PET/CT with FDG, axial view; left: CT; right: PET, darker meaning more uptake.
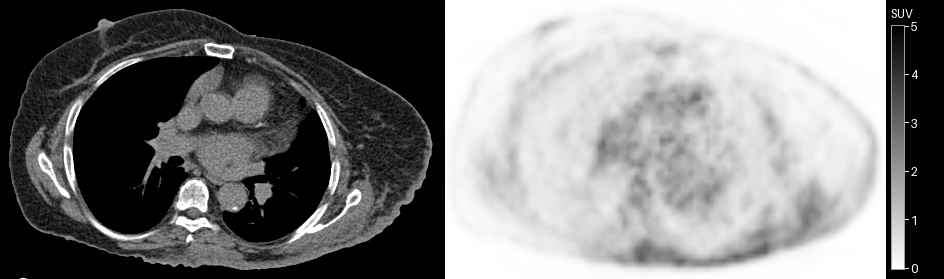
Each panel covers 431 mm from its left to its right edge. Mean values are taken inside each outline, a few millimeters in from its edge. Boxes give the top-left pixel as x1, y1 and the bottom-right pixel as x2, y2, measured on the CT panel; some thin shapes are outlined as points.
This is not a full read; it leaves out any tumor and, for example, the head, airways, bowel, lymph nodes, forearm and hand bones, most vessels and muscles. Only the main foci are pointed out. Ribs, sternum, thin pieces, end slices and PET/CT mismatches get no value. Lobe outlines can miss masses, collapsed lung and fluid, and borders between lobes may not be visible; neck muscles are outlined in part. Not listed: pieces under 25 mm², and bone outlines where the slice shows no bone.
Chest.
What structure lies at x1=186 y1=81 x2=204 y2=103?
Right atrium.
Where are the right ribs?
At x1=96 y1=59 x2=138 y2=86 and x1=66 y1=102 x2=81 y2=133 and x1=65 y1=147 x2=75 y2=192 and x1=94 y1=222 x2=122 y2=237 and x1=135 y1=233 x2=151 y2=238.
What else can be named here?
Pulmonary trunk: x1=231 y1=77 x2=272 y2=121; mean SUV 1.8
Pulmonary artery: x1=159 y1=137 x2=190 y2=155; mean SUV 2.1
Right paraspinal muscles: x1=157 y1=227 x2=185 y2=243; mean SUV 1.1
Upper lobe of the left lung: x1=260 y1=111 x2=330 y2=218; mean SUV 0.8
Left scapula: outline 354,190 360,193 360,199 357,203 350,206 329,224 310,232 318,223 327,223 334,219 343,210 348,195
Aorta: x1=200 y1=93 x2=232 y2=123 and x1=217 y1=182 x2=247 y2=210; mean SUV 1.8
Lower lobe of the left lung: x1=223 y1=201 x2=305 y2=241; mean SUV 0.9
Right scapula: outline 40,154 44,154 49,160 58,183 68,195 61,193 51,177 41,168 38,161
Upper lobe of the right lung: x1=100 y1=57 x2=218 y2=106 and x1=120 y1=145 x2=153 y2=158 and x1=74 y1=136 x2=85 y2=150; mean SUV 0.6
Left ribs: x1=317 y1=107 x2=335 y2=146 and x1=330 y1=162 x2=338 y2=193 and x1=286 y1=207 x2=324 y2=243
Lower lobe of the right lung: x1=74 y1=137 x2=185 y2=232; mean SUV 0.7
Left paraspinal muscles: x1=194 y1=230 x2=227 y2=250; mean SUV 1.7
Vertebrae (parts of two levels): x1=177 y1=181 x2=207 y2=210 and x1=176 y1=218 x2=219 y2=232 and x1=186 y1=234 x2=192 y2=241; mean SUV 1.8
Sternum: x1=204 y1=43 x2=233 y2=58
Middle lobe of the right lung: x1=76 y1=88 x2=179 y2=149; mean SUV 0.5
Left atrium: x1=200 y1=137 x2=242 y2=167; mean SUV 1.7
Heart muscle: x1=274 y1=128 x2=288 y2=144